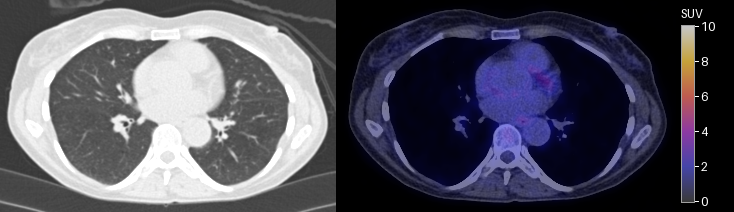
18F-FDG PET/CT, axial slice (lung window); left: CT; right: fused PET/CT.
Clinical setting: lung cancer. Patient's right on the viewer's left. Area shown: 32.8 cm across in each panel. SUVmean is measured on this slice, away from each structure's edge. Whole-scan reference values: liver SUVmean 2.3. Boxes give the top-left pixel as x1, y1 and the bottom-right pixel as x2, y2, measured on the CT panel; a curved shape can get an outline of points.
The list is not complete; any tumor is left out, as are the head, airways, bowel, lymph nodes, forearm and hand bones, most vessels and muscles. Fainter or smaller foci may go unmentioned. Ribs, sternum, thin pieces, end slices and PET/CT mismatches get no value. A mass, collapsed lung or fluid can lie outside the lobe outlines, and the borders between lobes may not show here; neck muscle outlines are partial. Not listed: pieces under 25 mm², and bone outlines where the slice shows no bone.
Thoracic level.
Structures:
Left lower lobe: x1=189 y1=99 x2=288 y2=185; SUVmean 0.5, well below the liver
Right lower lobe: x1=50 y1=107 x2=157 y2=183; SUVmean 0.4, well below the liver
Right middle lobe: x1=49 y1=53 x2=137 y2=114; SUVmean 0.4, well below the liver
Left upper lobe: x1=198 y1=36 x2=288 y2=111; SUVmean 0.4, well below the liver
Right upper lobe: x1=79 y1=38 x2=168 y2=65; SUVmean 0.4, well below the liver
Left atrium: x1=146 y1=92 x2=203 y2=120; SUVmean 1.8, below the liver
Right atrium: x1=133 y1=59 x2=149 y2=92; SUVmean 1.8, below the liver
Right ventricle: x1=173 y1=44 x2=208 y2=71; SUVmean 1.8, below the liver
Aorta: x1=149 y1=61 x2=188 y2=91 and x1=184 y1=118 x2=209 y2=146; SUVmean 1.8, below the liver
Left deep back muscles: x1=170 y1=172 x2=203 y2=192; SUVmean 0.8
Right deep back muscles: x1=136 y1=172 x2=163 y2=191; SUVmean 1.0
Left scapula: x1=291 y1=126 x2=310 y2=147
Right scapula: x1=26 y1=120 x2=41 y2=136
Sternum: x1=151 y1=29 x2=180 y2=39
Vertebrae (parts of two levels): outline 162,124 169,124 180,133 178,154 194,170 194,177 178,165 169,165 176,157 169,149 158,155 165,166 155,166 148,174 142,175 155,155 153,133 and x1=164 y1=170 x2=169 y2=183; SUVmean 2.1
Right ribs: x1=70 y1=33 x2=101 y2=55 and x1=44 y1=72 x2=54 y2=86 and x1=42 y1=103 x2=49 y2=120 and x1=55 y1=143 x2=74 y2=172 and x1=112 y1=148 x2=152 y2=188
Left ribs: x1=238 y1=43 x2=269 y2=62 and x1=286 y1=86 x2=294 y2=102 and x1=286 y1=118 x2=292 y2=135 and outline 183,147 210,179 219,186 229,189 218,189 202,182 182,155 and x1=258 y1=149 x2=280 y2=177